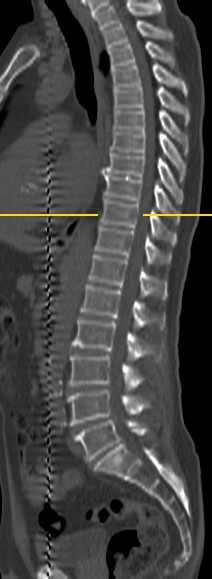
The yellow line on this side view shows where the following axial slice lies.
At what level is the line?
Level: T10.
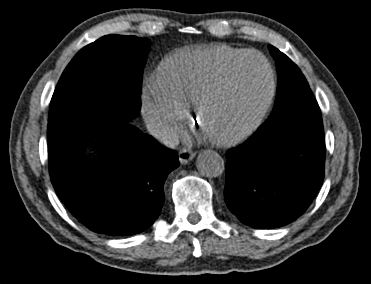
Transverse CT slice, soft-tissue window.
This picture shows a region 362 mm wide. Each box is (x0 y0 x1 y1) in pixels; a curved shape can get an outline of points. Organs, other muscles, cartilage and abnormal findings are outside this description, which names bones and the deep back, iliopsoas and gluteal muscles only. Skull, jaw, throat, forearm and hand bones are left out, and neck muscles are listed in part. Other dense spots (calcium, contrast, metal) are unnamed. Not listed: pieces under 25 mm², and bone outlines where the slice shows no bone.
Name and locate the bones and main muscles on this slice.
| Structure | Location |
|---|---|
| part of T9 | (193 238 199 256) |
| T10 vertebra | (162 177 229 241) |
| left deep back muscles | (202 234 255 256) |
| right deep back muscles | (140 237 190 259) |
| right ribs | (77 34 93 44) and (40 83 53 108) and (40 137 45 164) and (48 191 78 229) and (154 223 167 238) and (110 236 146 247) |
| left ribs | (280 42 296 62) and (316 88 329 113) and (327 131 333 153) and (311 180 329 213) and (253 230 286 238) |